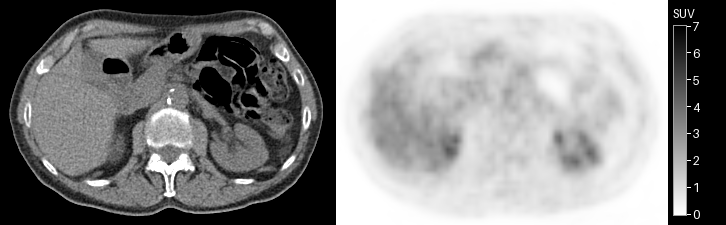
FDG PET/CT, transverse slice; CT on the left, PET in inverted gray scale on the right.
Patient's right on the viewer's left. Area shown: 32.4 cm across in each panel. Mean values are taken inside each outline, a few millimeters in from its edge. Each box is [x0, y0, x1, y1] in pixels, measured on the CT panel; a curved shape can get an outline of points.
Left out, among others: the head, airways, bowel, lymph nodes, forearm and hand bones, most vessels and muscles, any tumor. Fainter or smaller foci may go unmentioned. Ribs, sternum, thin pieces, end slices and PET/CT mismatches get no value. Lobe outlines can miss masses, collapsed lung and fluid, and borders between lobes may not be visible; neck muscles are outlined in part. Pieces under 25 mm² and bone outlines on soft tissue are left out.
The slice passes through the abdomen.
Structures:
- Gallbladder: [88, 52, 97, 61]
- Left kidney: [211, 123, 268, 170]; SUVmean 2.9, above the liver
- Liver: [32, 46, 114, 175] and [89, 39, 153, 59]; SUVmean 2.3
- Pancreas: [132, 60, 170, 93]; SUVmean 1.6, below the liver
- Stomach: [155, 34, 199, 61]; SUVmean 0.9, well below the liver
- Aorta: [166, 85, 188, 107]; SUVmean 2.0, similar to the liver
- Inferior vena cava: [131, 96, 153, 108]
- Left deep back muscles: [177, 169, 241, 204]; SUVmean 0.9
- Right deep back muscles: [100, 173, 161, 202]; SUVmean 0.8
- Left psoas: [197, 123, 205, 153]
- Right psoas: [132, 125, 142, 151]
- Vertebrae (parts of two levels): [152, 108, 188, 124] and [146, 154, 159, 170] and [180, 154, 193, 170] and [155, 160, 185, 196]
- Right ribs: [37, 62, 45, 71] and [25, 102, 30, 125] and [43, 159, 56, 173] and [86, 180, 108, 185]
- Left ribs: [277, 49, 288, 59] and [294, 69, 302, 84] and [303, 106, 310, 127] and [283, 156, 294, 168] and [235, 179, 253, 182]